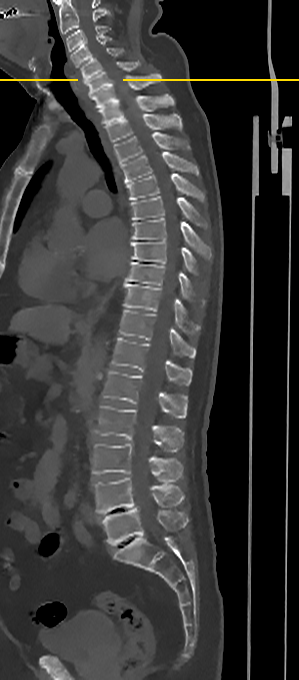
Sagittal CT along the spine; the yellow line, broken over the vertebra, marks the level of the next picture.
The line runs through the body of C6.
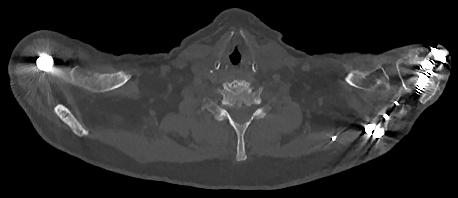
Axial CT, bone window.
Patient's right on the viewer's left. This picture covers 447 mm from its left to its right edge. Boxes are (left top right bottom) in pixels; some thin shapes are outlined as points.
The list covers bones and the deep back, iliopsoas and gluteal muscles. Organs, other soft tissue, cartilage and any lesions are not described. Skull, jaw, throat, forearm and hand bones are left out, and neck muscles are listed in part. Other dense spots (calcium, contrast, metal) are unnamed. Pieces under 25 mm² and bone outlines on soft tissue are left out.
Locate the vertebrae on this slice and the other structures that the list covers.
[{"structure": "C6", "location": "(214 81 266 108)"}, {"structure": "part of C7", "location": "outline 206,100 211,101 212,107 225,110 238,126 248,123 255,110 274,107 273,111 258,117 246,132 245,157 237,158 237,136 231,127 214,119 208,112 200,111 201,103"}, {"structure": "left clavicle", "location": "(341 66 389 89)"}, {"structure": "right clavicle", "location": "(69 67 134 91)"}, {"structure": "left humerus", "location": "(409 80 414 86) and (421 80 425 85)"}, {"structure": "right humerus", "location": "(23 43 62 83)"}, {"structure": "right scapula", "location": "outline 59,106 70,110 91,138 78,137 77,133 55,114 55,107 and (57 67 70 89)"}, {"structure": "left paraspinal muscles (part)", "location": "(248 121 276 152)"}, {"structure": "right paraspinal muscles (part)", "location": "(197 122 232 152)"}]